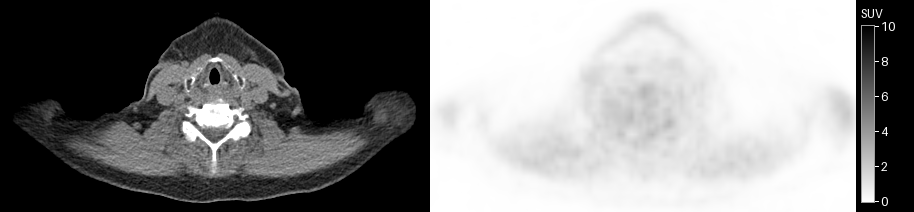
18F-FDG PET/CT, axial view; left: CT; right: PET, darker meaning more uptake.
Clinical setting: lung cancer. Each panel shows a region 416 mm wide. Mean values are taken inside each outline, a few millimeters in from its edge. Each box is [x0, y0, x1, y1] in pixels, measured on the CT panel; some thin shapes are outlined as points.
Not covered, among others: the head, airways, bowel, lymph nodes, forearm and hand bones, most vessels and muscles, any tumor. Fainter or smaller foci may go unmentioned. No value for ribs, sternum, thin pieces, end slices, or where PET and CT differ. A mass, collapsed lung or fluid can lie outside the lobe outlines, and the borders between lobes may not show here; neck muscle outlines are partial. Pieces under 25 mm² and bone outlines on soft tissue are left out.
The slice passes through the middle of the neck.
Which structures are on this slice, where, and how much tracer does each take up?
Left paraspinal muscles (part), [221, 143, 249, 168], mean SUV 1.1. Right paraspinal muscles (part), [173, 143, 204, 166], mean SUV 1.1. The cervical vertebrae (parts of two levels) are at [185, 104, 247, 125] and outline 184,121 213,144 223,140 238,124 247,124 249,128 237,139 228,137 224,140 215,150 213,160 213,149 200,136 193,140 187,139 and [242, 129, 249, 136], mean SUV 2.0.